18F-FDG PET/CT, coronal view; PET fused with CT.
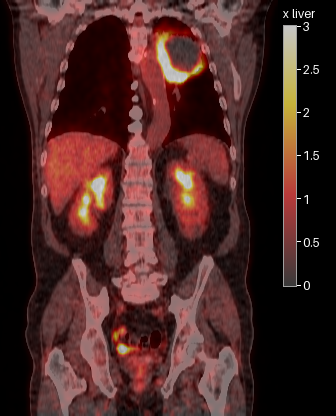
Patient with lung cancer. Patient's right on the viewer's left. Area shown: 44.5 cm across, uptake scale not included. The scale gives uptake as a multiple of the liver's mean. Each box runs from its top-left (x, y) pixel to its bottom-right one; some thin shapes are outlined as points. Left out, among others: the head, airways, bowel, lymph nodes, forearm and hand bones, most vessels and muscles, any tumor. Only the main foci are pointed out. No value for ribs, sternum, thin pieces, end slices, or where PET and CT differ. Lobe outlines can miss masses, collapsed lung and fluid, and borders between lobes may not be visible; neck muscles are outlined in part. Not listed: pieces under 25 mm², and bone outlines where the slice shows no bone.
The plane lies in the back part of the trunk.
Left kidney, (165, 160) to (207, 230), mean uptake 1.5 times the liver's. Right kidney (69, 169) to (113, 237): mean uptake 2.1 times the liver's. The liver is at (45, 131) to (117, 215), mean uptake on this slice 1.1 times the whole liver's mean. Left lower lobe (163, 69) to (230, 146): mean uptake 0.2 times the liver's. The right lower lobe is at (48, 59) to (133, 149), mean uptake 0.3 times the liver's. Left upper lobe at (156, 16) to (185, 30). Right upper lobe (68, 16) to (128, 68): mean uptake 0.3 times the liver's. Spleen, (184, 134) to (228, 184), mean uptake 0.7 times the liver's. Aorta (144, 53) to (170, 149): mean uptake 0.7 times the liver's. Left deep back muscles: (147, 0) to (155, 5). The right deep back muscles are at (118, 0) to (130, 8). The left gluteus medius is at (205, 269) to (237, 343), mean uptake 0.4 times the liver's. Right gluteus medius, (43, 269) to (75, 352), mean uptake 0.3 times the liver's. Left gluteus minimus (196, 297) to (215, 346): mean uptake 0.3 times the liver's. Right gluteus minimus, (64, 300) to (84, 349), mean uptake 0.4 times the liver's. The left psoas is at (153, 194) to (176, 268), mean uptake 0.2 times the liver's. Left iliacus, (180, 275) to (196, 299), mean uptake 0.3 times the liver's. Right psoas, (104, 197) to (121, 262), mean uptake 0.3 times the liver's. Right iliopsoas: (89, 278) to (99, 296). Left ilium, acetabulum and ischium outline (203, 256) (211, 256) (213, 265) (197, 300) (194, 316) (194, 324) (202, 340) (191, 350) (193, 357) (191, 365) (186, 365) (185, 368) (180, 369) (172, 385) (171, 393) (168, 396) (163, 396) (161, 388) (170, 371) (172, 344) (177, 331) (175, 313) (172, 312) (173, 303) (175, 297) (179, 297) (180, 300) (188, 300) (189, 297) (193, 296) (197, 287) (197, 278): mean uptake 0.4 times the liver's. Right ilium, acetabulum and ischium outline (72, 260) (80, 260) (83, 263) (86, 290) (90, 296) (99, 297) (100, 291) (103, 294) (106, 312) (100, 322) (100, 331) (107, 350) (108, 374) (110, 375) (111, 384) (116, 388) (113, 396) (107, 396) (95, 384) (91, 366) (82, 356) (81, 338) (87, 327) (87, 313) (78, 275) (72, 265): mean uptake 0.5 times the liver's. Sacrum (122, 288) to (157, 302) and (103, 288) to (108, 299): mean uptake 0.6 times the liver's. Left clavicle at (189, 0) to (209, 8). The right clavicle is at (82, 0) to (90, 2). Left femur, (188, 341) to (237, 415), mean uptake 0.2 times the liver's. The right femur is at (45, 350) to (86, 415), mean uptake 0.3 times the liver's. The left humerus is at (216, 0) to (243, 18), mean uptake 0.1 times the liver's. The right humerus is at (34, 0) to (62, 15), mean uptake 0.2 times the liver's. Left scapula, (194, 0) to (232, 37) and (233, 69) to (240, 99), mean uptake 0.4 times the liver's. The right scapula is at (48, 0) to (84, 24), mean uptake 0.6 times the liver's. The vertebrae (parts of 14 levels) are at (136, 0) to (141, 2) and (130, 3) to (147, 12) and (119, 9) to (132, 21) and (143, 9) to (160, 21) and (131, 28) to (146, 43) and (131, 44) to (145, 55) and (133, 56) to (140, 62) and (131, 128) to (144, 146) and (125, 147) to (149, 165) and (123, 166) to (151, 184) and (122, 185) to (151, 202) and (122, 206) to (151, 224) and (123, 228) to (153, 246) and (125, 250) to (157, 271) and (114, 272) to (166, 287), mean uptake 0.7 times the liver's. Right ribs at (95, 9) to (121, 18) and (76, 25) to (85, 33) and (66, 44) to (73, 52) and (60, 63) to (66, 71) and (57, 81) to (64, 90) and (51, 100) to (58, 112) and (45, 122) to (50, 137) and (41, 153) to (45, 165) and (42, 185) to (45, 196). Left ribs: (156, 9) to (180, 18) and (148, 28) to (152, 33) and (191, 28) to (200, 37) and (202, 44) to (209, 52) and (210, 63) to (215, 74) and (214, 81) to (221, 90) and (219, 97) to (226, 108) and (224, 119) to (229, 133) and (230, 147) to (234, 159) and (231, 178) to (234, 187).
Increased uptake in or close to the left kidney lies at (175, 169) to (192, 190) and (183, 194) to (191, 205); highest among them: peak above 3 times the liver's mean, the top of the scale. On PET there is increased uptake at (78, 194) to (89, 221) and (88, 175) to (105, 205), in or next to the right kidney (highest among them: peak above 3 times the liver's mean, the top of the scale).
An area of increased uptake lies in the chest, left of the midline, next to the aorta and the left lower lobe, covering (156, 31) to (204, 83); peak above 3 times the liver's mean, the top of the scale.
There is also increased uptake at (114, 335) to (116, 337) (peak uptake 2.3 times the liver's mean), outside the named organs. Uptake is also increased at (117, 344) to (129, 352) (peak above 3 times the liver's mean, the top of the scale).